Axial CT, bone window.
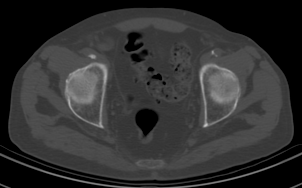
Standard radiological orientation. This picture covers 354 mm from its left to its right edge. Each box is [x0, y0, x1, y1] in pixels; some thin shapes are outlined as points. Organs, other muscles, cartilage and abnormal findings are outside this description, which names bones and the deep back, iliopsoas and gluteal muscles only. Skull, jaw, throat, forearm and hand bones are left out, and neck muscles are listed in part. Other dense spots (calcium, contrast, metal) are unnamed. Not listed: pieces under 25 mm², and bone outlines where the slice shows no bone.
Pelvis.
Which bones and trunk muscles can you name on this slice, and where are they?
On this slice:
Left iliac bone and acetabulum: [199, 63, 240, 127]
Right iliac bone and acetabulum: [65, 62, 107, 127]
Coccyx or lowest sacrum: [136, 160, 163, 167]
Left femur: [212, 76, 225, 88]
Right femur: [81, 74, 95, 88]
Left gluteus maximus: outline 268,123 273,123 270,133 258,141 227,150 191,166 179,167 175,163 184,154 215,139
Right gluteus maximus: outline 32,123 77,133 119,155 130,164 130,168 123,170 93,162 47,145 35,137
Left gluteus medius: [245, 82, 278, 125]
Right gluteus medius: [20, 80, 49, 122]
Left gluteus minimus: [236, 73, 264, 115]
Right gluteus minimus: [41, 78, 69, 114]
Left iliopsoas muscle: [214, 50, 251, 67]
Right iliopsoas muscle: [49, 48, 88, 67]